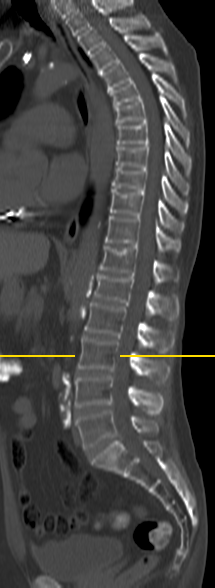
The yellow line on this side view shows where the following axial slice lies.
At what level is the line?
Level: L3.
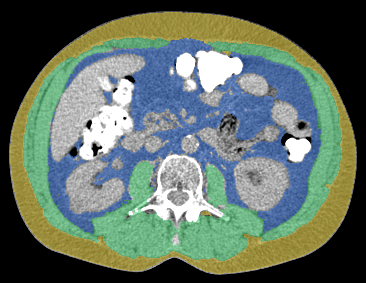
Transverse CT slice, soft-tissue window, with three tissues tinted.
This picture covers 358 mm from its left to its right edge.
Body composition at L3:
Yellow: subcutaneous fat, 150 cm²
Green: skeletal muscle, 168 cm²
Blue: visceral fat, 162 cm²